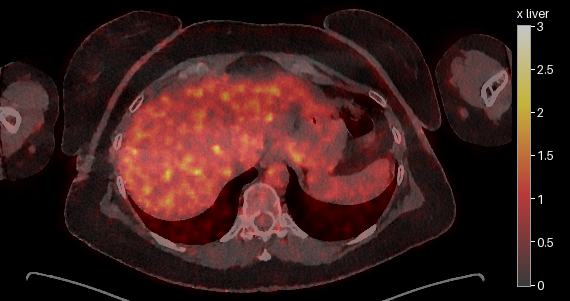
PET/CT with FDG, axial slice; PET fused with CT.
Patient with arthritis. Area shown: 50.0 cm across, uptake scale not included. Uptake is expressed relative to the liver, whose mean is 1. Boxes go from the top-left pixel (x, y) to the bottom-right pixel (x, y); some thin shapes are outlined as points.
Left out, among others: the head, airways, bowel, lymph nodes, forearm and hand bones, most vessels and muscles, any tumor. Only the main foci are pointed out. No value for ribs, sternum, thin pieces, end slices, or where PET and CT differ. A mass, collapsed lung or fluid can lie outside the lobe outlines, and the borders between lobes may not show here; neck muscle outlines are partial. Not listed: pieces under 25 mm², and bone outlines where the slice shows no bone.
Level of the lung bases and upper abdomen.
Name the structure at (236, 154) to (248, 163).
Inferior vena cava.
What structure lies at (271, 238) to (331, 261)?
Left deep back muscles, mean uptake 0.2 times the liver's.
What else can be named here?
Stomach: (273, 98) to (346, 173); mean uptake 0.8 times the liver's
Aorta: (265, 163) to (287, 186); mean uptake 1.0 times the liver's
Liver: (120, 71) to (318, 220); mean uptake on this slice 1.1 times the whole liver's mean
Right deep back muscles: (200, 239) to (259, 265); mean uptake 0.2 times the liver's
Left ribs: (369, 92) to (385, 106) and (392, 129) to (399, 143) and (397, 165) to (402, 184) and (283, 214) to (307, 236) and (345, 226) to (374, 245)
Right humerus: (0, 106) to (20, 133); mean uptake 0.3 times the liver's
Right ribs: (129, 96) to (142, 114) and (114, 135) to (122, 149) and (117, 176) to (125, 198) and (221, 217) to (242, 241) and (152, 233) to (187, 251)
Left humerus: (482, 69) to (509, 105); mean uptake 0.2 times the liver's
Left lower lobe: (285, 171) to (397, 240) and (358, 95) to (377, 105); mean uptake 0.3 times the liver's
Vertebrae (parts of two levels): (239, 183) to (289, 240) and (264, 253) to (269, 259); mean uptake 0.6 times the liver's
Right lower lobe: outline (250, 169) (257, 174) (241, 184) (231, 225) (211, 242) (186, 243) (167, 239) (152, 231) (133, 206) (150, 218) (166, 223) (192, 220) (206, 214) (218, 202) (227, 184); mean uptake 0.4 times the liver's
Spleen: (307, 158) to (390, 205); mean uptake 0.8 times the liver's